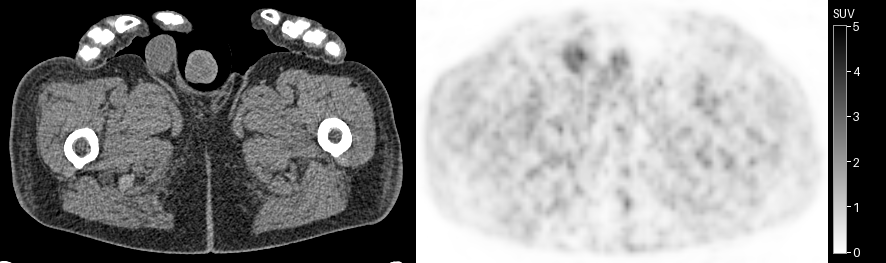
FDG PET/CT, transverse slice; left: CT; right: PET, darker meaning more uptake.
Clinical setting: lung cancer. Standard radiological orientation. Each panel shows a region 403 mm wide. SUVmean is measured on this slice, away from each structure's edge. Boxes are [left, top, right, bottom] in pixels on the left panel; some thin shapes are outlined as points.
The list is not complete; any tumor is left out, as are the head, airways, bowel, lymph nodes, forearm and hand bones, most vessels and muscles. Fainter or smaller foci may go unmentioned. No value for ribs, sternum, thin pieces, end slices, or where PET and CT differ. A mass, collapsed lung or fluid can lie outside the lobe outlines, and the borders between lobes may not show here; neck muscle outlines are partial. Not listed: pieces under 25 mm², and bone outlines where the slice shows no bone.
Level of the upper thighs, below the pelvic bones.
| Structure | Location | Uptake |
|---|---|---|
| left gluteus maximus | [261, 166, 344, 228] | mean SUV 0.8 |
| right gluteus maximus | [64, 179, 169, 226] | mean SUV 0.8 |
| left femur | [317, 117, 351, 157] | mean SUV 1.0 |
| right femur | [64, 127, 98, 168] | mean SUV 1.1 |